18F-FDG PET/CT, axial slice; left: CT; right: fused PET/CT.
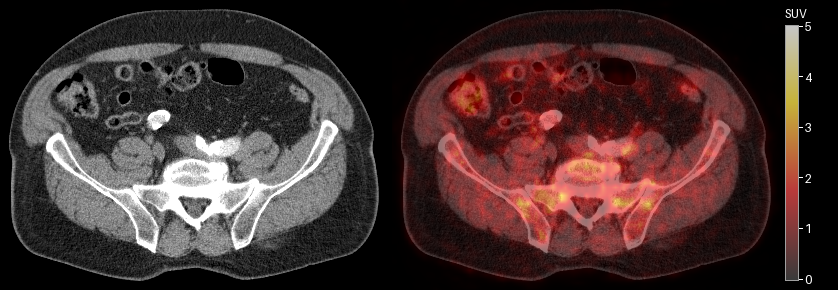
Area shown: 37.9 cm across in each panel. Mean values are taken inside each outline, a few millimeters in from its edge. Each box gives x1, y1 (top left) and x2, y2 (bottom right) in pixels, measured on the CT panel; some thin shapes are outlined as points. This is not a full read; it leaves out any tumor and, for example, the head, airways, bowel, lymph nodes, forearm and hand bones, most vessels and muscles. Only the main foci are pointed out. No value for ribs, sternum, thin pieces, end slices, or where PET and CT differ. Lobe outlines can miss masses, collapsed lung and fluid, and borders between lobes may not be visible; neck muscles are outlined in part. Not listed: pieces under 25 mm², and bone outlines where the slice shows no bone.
Pelvis.
| Structure | Location | Uptake |
|---|---|---|
| left iliac artery | x1=195 y1=136 x2=241 y2=155 | mean SUV 1.6 |
| right iliac artery | x1=148 y1=110 x2=168 y2=129 | mean SUV 1.6 |
| left iliac vein | x1=177 y1=138 x2=208 y2=157 | - |
| right common iliac vein | x1=152 y1=142 x2=164 y2=160 | - |
| left paraspinal muscles | x1=198 y1=219 x2=227 y2=252 | mean SUV 1.0 |
| right paraspinal muscles | x1=160 y1=218 x2=190 y2=254 | mean SUV 0.7 |
| left gluteus maximus | x1=271 y1=239 x2=287 y2=248 | - |
| left gluteus medius | x1=262 y1=146 x2=344 y2=234 | mean SUV 0.9 |
| right gluteus medius | x1=45 y1=162 x2=130 y2=235 | mean SUV 1.0 |
| left iliopsoas muscle | x1=235 y1=124 x2=318 y2=181 | mean SUV 1.0 |
| right iliopsoas muscle | x1=71 y1=138 x2=150 y2=186 | mean SUV 1.2 |
| left iliac bone | outline 323,119 333,122 338,131 321,161 304,177 270,198 257,218 250,242 235,248 232,224 254,191 255,182 274,186 290,178 308,158 | mean SUV 1.7 |
| right iliac bone | outline 55,132 62,133 80,168 92,178 111,189 133,190 156,223 154,251 137,242 134,224 121,205 55,160 46,148 48,139 | mean SUV 1.7 |
| sacrum | x1=132 y1=179 x2=254 y2=229 | mean SUV 2.0 |
| vertebra | x1=165 y1=159 x2=221 y2=178 | mean SUV 2.4 |